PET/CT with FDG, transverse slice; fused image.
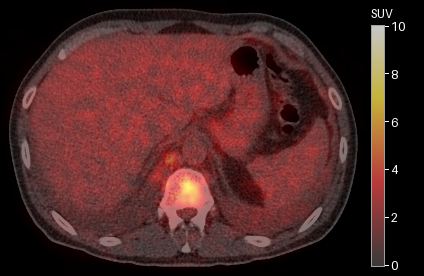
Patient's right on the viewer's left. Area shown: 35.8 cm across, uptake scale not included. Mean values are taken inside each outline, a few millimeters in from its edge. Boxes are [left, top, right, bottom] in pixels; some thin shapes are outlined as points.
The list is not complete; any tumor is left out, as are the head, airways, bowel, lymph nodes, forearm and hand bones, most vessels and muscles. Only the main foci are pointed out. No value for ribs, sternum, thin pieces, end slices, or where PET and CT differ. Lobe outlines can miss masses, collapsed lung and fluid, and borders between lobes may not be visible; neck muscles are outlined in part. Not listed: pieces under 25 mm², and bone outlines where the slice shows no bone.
Abdomen.
[{"structure": "liver", "location": "[32, 33, 243, 211]", "uptake": "SUVmean 2.2"}, {"structure": "spleen", "location": "[247, 118, 328, 209]", "uptake": "SUVmean 2.1, similar to the liver"}, {"structure": "stomach", "location": "[213, 44, 268, 155]", "uptake": "SUVmean 1.9, similar to the liver"}, {"structure": "aorta", "location": "[183, 138, 206, 163]", "uptake": "SUVmean 1.9, similar to the liver"}, {"structure": "inferior vena cava", "location": "[155, 126, 162, 134]"}, {"structure": "left deep back muscles", "location": "[193, 227, 245, 255]", "uptake": "SUVmean 0.8"}, {"structure": "right deep back muscles", "location": "[126, 227, 182, 254]", "uptake": "SUVmean 0.6"}, {"structure": "vertebrae (parts of two levels)", "location": "[161, 169, 212, 236] and [182, 244, 189, 251]", "uptake": "SUVmean 2.0 away from the focus"}, {"structure": "right ribs", "location": "[59, 50, 63, 57] and [23, 87, 35, 106] and [23, 139, 29, 166] and [52, 210, 74, 234] and [99, 238, 119, 245]"}, {"structure": "left ribs", "location": "[329, 87, 340, 108] and [340, 136, 346, 160] and [300, 207, 322, 231] and [246, 236, 269, 246]"}]
A focus of increased uptake lies in the spine, at [173, 175, 200, 204]; peak SUV 7.4 in this picture.
Further areas of uptake in the abdomen or pelvis: [166, 154, 173, 164]; peak SUV 4.9 in this picture.